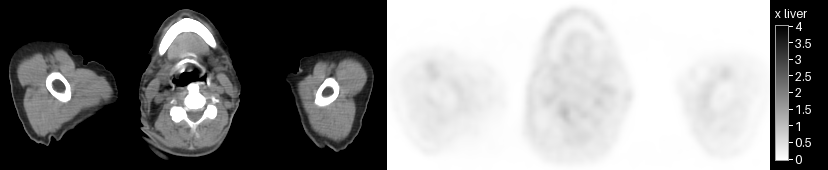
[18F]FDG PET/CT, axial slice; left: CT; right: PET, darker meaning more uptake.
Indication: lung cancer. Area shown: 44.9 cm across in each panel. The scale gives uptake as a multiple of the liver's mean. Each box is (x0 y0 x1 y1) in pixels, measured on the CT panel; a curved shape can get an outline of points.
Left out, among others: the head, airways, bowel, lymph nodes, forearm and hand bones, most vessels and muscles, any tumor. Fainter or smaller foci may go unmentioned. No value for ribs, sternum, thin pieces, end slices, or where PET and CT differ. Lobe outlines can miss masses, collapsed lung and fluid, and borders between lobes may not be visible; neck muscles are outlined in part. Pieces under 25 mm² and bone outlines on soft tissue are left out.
Level of the middle cervical spine.
Left humerus (315 79 338 106): mean uptake 0.3 times the liver's. Right humerus, (47 73 70 102), mean uptake 0.3 times the liver's. Cervical vertebrae (parts of two levels): (185 93 204 108) and (212 98 217 102) and outline 209,106 215,109 214,116 206,116 195,126 191,126 183,118 174,121 171,115 173,108 181,109 187,119 195,123.